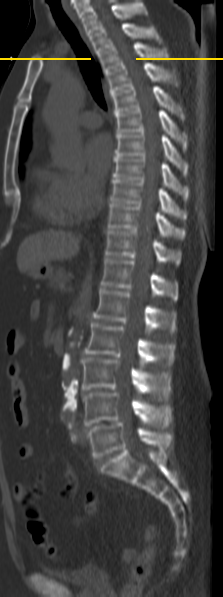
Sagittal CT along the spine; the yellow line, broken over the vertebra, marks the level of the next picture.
The line crosses the T3 vertebral body.
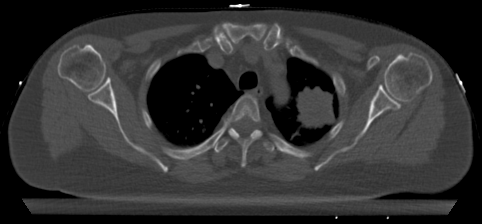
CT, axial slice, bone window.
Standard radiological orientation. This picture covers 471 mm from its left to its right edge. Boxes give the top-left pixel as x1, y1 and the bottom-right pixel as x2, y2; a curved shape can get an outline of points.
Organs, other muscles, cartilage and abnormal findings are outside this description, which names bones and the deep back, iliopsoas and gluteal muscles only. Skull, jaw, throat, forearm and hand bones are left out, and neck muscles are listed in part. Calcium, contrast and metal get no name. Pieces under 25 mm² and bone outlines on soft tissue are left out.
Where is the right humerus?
At x1=57 y1=44 x2=105 y2=92.
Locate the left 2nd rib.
At x1=333 y1=76 x2=344 y2=95.
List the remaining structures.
Left scapula: outline 380,84 400,102 399,108 381,113 352,148 338,152 316,169 331,153 354,142 352,139 365,124 369,100 and x1=367 y1=56 x2=378 y2=68
Right 2nd rib: x1=145 y1=61 x2=160 y2=80
Right deep back muscles: x1=213 y1=142 x2=240 y2=166
Right clavicle: x1=213 y1=27 x2=232 y2=52
Right 4th rib: outline 227,119 227,129 212,147 200,154 176,158 165,152 164,148 187,150 197,147 216,133
Left 3rd rib: x1=330 y1=121 x2=341 y2=138
Part of T4: x1=215 y1=139 x2=227 y2=150 and x1=264 y1=142 x2=274 y2=150 and x1=228 y1=128 x2=238 y2=135 and x1=252 y1=130 x2=260 y2=135
Left 4th rib: x1=270 y1=134 x2=307 y2=157
Left deep back muscles: x1=248 y1=142 x2=275 y2=164
T3 vertebra: x1=230 y1=94 x2=260 y2=121 and x1=233 y1=133 x2=261 y2=166
Right scapula: outline 106,77 110,79 120,124 127,137 134,144 145,145 145,150 166,166 165,171 146,154 136,152 127,144 114,116 89,99 88,93
Right 1st rib: x1=178 y1=42 x2=204 y2=55
Sternum: x1=222 y1=23 x2=268 y2=42
Left clavicle: x1=263 y1=25 x2=284 y2=49
Right 3rd rib: x1=142 y1=111 x2=150 y2=129
Left humerus: x1=384 y1=53 x2=432 y2=101
Left 1st rib: x1=290 y1=45 x2=317 y2=64